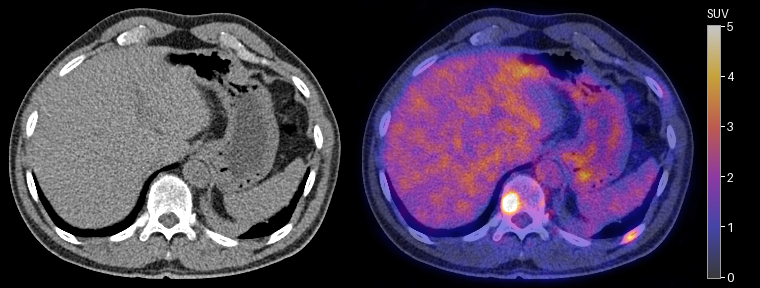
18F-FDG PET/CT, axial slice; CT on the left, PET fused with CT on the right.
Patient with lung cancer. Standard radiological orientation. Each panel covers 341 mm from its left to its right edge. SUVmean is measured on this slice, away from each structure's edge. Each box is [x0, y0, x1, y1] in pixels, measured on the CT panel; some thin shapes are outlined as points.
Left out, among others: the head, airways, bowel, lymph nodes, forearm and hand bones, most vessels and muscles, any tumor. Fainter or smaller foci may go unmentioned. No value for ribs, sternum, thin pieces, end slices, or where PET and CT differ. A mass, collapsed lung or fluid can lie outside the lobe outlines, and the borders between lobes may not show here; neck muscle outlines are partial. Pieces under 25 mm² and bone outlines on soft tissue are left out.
Level of the lung bases and upper abdomen.
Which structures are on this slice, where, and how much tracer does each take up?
Anatomy and uptake:
Liver: [32, 45, 210, 227]; mean SUV 2.3
Lower lobe of the left lung: outline 305,181 287,223 270,234 241,237 255,225 270,221 287,208
Lower lobe of the right lung: outline 146,184 144,200 133,220 124,229 108,235 78,235 64,231 52,220 38,195 40,193 51,212 64,224 96,232 128,218
Spleen: [223, 158, 305, 223]; mean SUV 1.8, below the liver
Stomach with its contents: [166, 50, 279, 194]; mean SUV 1.8, below the liver
Aorta: [183, 159, 210, 186]; mean SUV 2.0, similar to the liver
IVC: [151, 153, 164, 163]
Left paraspinal muscles: [172, 236, 237, 266]; mean SUV 0.8
Right paraspinal muscles: [98, 236, 164, 261]; mean SUV 0.8
Vertebra: [139, 177, 195, 240]; mean SUV 1.8 outside the focus
Right ribs: [61, 56, 83, 74] and [28, 111, 36, 134] and [26, 171, 36, 200] and [109, 214, 147, 240] and [55, 227, 77, 243]
Left ribs: [292, 76, 308, 95] and [314, 125, 321, 146] and [305, 171, 314, 194] and [191, 215, 195, 223] and [269, 224, 291, 241] and [206, 231, 237, 246]
A focus of increased uptake lies in the spine, at [149, 193, 165, 212]; peak above the display maximum of SUV 5.